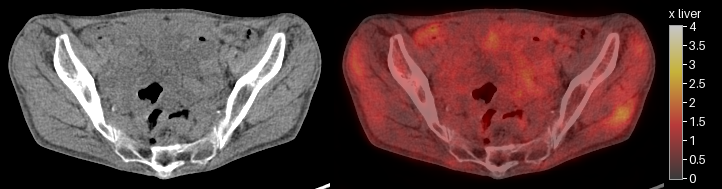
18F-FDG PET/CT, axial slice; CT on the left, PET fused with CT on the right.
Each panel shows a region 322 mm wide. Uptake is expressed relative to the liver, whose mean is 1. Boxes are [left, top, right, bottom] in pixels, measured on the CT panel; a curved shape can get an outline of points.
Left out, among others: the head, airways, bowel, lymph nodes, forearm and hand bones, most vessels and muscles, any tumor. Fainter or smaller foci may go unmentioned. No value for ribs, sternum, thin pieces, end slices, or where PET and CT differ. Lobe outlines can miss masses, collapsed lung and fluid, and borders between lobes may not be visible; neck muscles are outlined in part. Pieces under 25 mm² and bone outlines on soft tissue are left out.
The slice passes through the pelvis.
The left iliac artery is at [222, 46, 227, 52]. Right iliac artery at [97, 45, 102, 52]. Left iliac vein: [216, 55, 224, 68]. Right iliac vein at [102, 49, 111, 61]. Left gluteus maximus outline 292,104 298,104 298,113 286,130 259,140 229,159 218,160 224,149: mean uptake 1.3 times the liver's. The right gluteus maximus is at outline 36,106 67,128 108,143 121,164 110,164 95,154 59,144 45,136 33,114, mean uptake 0.8 times the liver's. Left gluteus medius, outline 304,43 311,44 314,49 314,65 305,87 266,116 250,119 262,98 295,71, mean uptake 1.2 times the liver's. Right gluteus medius outline 21,38 27,38 31,44 32,65 38,76 83,115 83,122 68,122 32,102 16,71 16,44: mean uptake 1.1 times the liver's. Left gluteus minimus outline 292,38 301,41 294,67 271,90 259,93 259,89 286,59: mean uptake 1.0 times the liver's. Right gluteus minimus outline 41,34 47,38 52,67 71,89 74,99 59,93 39,68 35,41: mean uptake 0.8 times the liver's. The left iliopsoas is at outline 278,20 283,21 283,28 272,35 260,59 248,71 238,73 222,59 230,49 243,52 251,48, mean uptake 0.7 times the liver's. The right iliopsoas is at outline 53,21 63,23 85,46 97,52 100,58 97,70 90,71 84,67 72,50 67,35 52,27, mean uptake 0.8 times the liver's. Left ilium, outline 276,34 285,35 280,67 258,89 245,116 222,144 219,123 225,117 227,101 236,81 255,67, mean uptake 0.8 times the liver's. Right ilium, outline 59,35 66,35 72,53 91,75 104,122 114,129 112,139 95,127 72,89 56,71 56,37, mean uptake 0.9 times the liver's. Sacrum, outline 215,128 221,145 215,149 214,156 201,164 190,160 192,150 179,151 177,156 183,164 166,174 140,160 124,160 116,153 115,129 128,138 142,158 149,158 153,146 191,145 208,137, mean uptake 0.7 times the liver's.